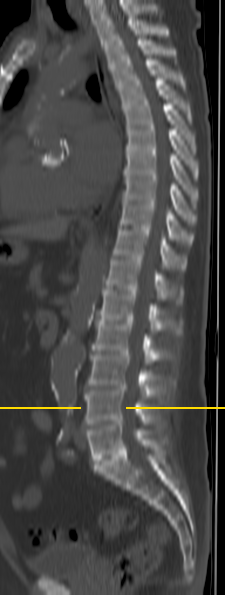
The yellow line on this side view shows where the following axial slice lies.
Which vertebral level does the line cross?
The line crosses the L4 vertebral body.
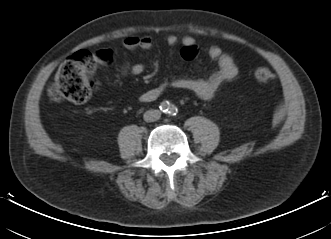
Axial CT, soft-tissue window.
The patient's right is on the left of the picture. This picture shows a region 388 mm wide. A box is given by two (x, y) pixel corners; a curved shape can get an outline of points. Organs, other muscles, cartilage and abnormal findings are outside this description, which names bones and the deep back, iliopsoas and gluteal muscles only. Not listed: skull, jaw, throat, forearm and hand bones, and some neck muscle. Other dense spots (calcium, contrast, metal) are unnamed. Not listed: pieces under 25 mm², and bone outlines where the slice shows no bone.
| Structure | Location |
|---|---|
| L4 vertebra | outline (163, 125) (177, 127) (184, 134) (190, 152) (199, 159) (193, 162) (187, 160) (185, 165) (172, 172) (172, 187) (164, 169) (133, 165) (146, 156) (151, 132) |
| left deep back muscles | (177, 164)-(225, 204) |
| right deep back muscles | (117, 172)-(168, 207) |
| left psoas | (187, 117)-(217, 152) |
| right psoas | (120, 126)-(142, 158) |